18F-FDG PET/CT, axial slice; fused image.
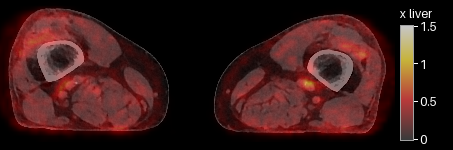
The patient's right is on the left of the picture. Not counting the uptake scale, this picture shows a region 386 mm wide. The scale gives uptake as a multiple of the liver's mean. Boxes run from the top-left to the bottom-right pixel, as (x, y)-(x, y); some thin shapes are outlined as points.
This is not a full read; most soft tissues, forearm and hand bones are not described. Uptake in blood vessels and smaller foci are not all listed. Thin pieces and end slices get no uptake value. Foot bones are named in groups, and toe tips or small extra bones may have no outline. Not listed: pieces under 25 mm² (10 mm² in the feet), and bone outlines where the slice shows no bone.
Thigh level.
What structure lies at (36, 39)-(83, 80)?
Right femur, mean uptake 0.1 times the liver's.
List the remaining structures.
Left femur: (308, 48)-(353, 90); mean uptake 0.1 times the liver's